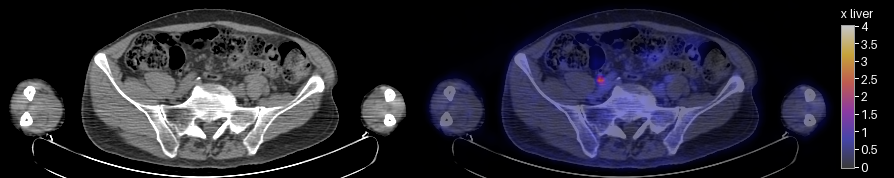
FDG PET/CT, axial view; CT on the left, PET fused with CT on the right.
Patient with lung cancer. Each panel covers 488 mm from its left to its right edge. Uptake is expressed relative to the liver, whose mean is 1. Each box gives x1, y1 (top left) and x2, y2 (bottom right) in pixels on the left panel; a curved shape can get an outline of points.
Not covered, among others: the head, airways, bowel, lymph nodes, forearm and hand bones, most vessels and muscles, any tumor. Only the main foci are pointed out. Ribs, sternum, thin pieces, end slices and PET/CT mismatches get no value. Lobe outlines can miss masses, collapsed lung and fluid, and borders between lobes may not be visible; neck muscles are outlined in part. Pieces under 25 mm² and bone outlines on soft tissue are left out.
The slice passes through the pelvis.
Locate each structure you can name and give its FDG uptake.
Right iliac artery: x1=185 y1=72 x2=195 y2=78. Left iliac vein at x1=230 y1=86 x2=244 y2=97. Right iliac vein: x1=175 y1=79 x2=192 y2=96. The left deep back muscles are at x1=215 y1=138 x2=243 y2=157, mean uptake 0.4 times the liver's. The right deep back muscles are at x1=179 y1=139 x2=205 y2=158, mean uptake 0.4 times the liver's. Right gluteus maximus x1=120 y1=134 x2=159 y2=153: mean uptake 0.3 times the liver's. Left gluteus medius x1=266 y1=95 x2=319 y2=139: mean uptake 0.2 times the liver's. Right gluteus medius x1=90 y1=73 x2=153 y2=136: mean uptake 0.3 times the liver's. The left psoas is at x1=245 y1=75 x2=268 y2=97, mean uptake 0.3 times the liver's. Left iliacus: x1=263 y1=93 x2=296 y2=106. The right iliopsoas is at x1=112 y1=67 x2=174 y2=103, mean uptake 0.3 times the liver's. The left ilium is at outline 314,76 321,79 322,90 275,117 264,131 256,151 250,154 244,139 254,128 261,107 286,105 299,95, mean uptake 0.5 times the liver's. Right ilium, outline 99,54 104,55 115,81 130,97 144,105 159,106 164,123 178,144 174,156 164,152 146,114 122,96 98,66 95,57, mean uptake 0.5 times the liver's. Sacrum, x1=160 y1=89 x2=258 y2=138, mean uptake 0.6 times the liver's.